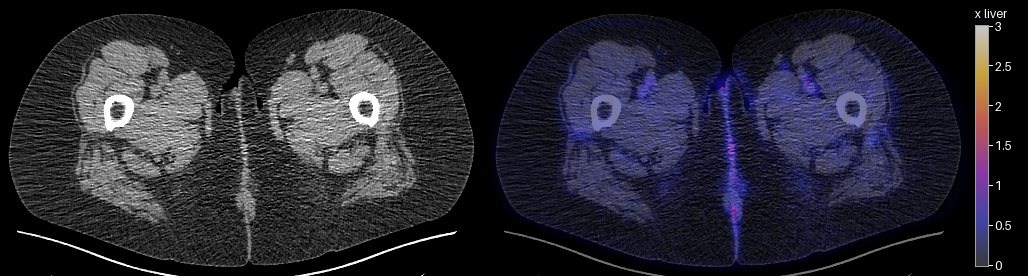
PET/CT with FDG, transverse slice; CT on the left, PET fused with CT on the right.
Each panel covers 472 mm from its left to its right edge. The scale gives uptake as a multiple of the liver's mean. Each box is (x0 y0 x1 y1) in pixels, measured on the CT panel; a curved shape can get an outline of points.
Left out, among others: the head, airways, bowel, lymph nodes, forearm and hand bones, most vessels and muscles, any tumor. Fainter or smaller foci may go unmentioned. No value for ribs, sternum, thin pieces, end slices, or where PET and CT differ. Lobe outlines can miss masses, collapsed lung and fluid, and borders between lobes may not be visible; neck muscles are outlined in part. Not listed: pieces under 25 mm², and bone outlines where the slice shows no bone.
Upper thighs.
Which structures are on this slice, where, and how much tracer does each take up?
[{"structure": "left gluteus maximus", "location": "(349 142 405 200)", "uptake": "mean uptake 0.2 times the liver's"}, {"structure": "right gluteus maximus", "location": "(82 148 160 215)", "uptake": "mean uptake 0.2 times the liver's"}, {"structure": "left femur", "location": "(349 92 379 126)", "uptake": "mean uptake 0.3 times the liver's"}, {"structure": "right femur", "location": "(103 94 133 130)", "uptake": "mean uptake 0.3 times the liver's"}]